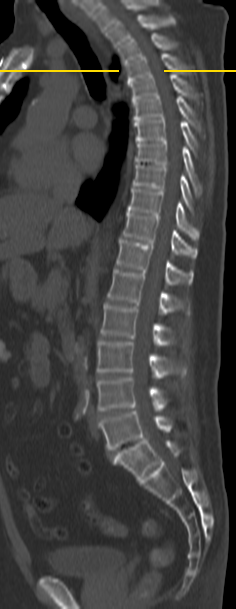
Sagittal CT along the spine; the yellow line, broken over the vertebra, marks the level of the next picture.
The line crosses the T4 vertebral body.
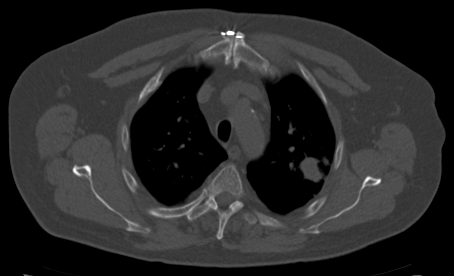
CT, axial slice, bone window.
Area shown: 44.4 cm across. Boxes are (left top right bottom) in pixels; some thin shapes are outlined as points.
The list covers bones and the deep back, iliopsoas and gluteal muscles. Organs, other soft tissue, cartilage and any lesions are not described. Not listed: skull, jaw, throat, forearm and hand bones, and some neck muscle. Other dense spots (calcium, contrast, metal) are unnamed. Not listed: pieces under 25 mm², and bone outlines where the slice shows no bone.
[{"structure": "T4 vertebra", "location": "(208 165 241 195) and outline 241,204 243,206 237,212 230,214 229,218 224,224 223,235 221,236 221,238 218,238 216,234 219,230 219,214 217,209 213,209 211,207 215,207 221,211 229,211 236,205"}, {"structure": "part of T5", "location": "(187 194 217 219) and (245 214 255 223) and (230 200 241 207)"}, {"structure": "left 2nd rib", "location": "(299 63 326 104)"}, {"structure": "left 3rd rib", "location": "(335 142 341 169)"}, {"structure": "left 4th rib", "location": "(302 197 324 218)"}, {"structure": "left 5th rib", "location": "(256 213 280 226)"}, {"structure": "right 2nd rib", "location": "(138 70 161 102)"}, {"structure": "right 3rd rib", "location": "(122 125 127 150)"}, {"structure": "right 4th rib", "location": "(122 168 137 193)"}, {"structure": "right 5th rib", "location": "outline 205,188 207,194 204,199 183,215 158,216 150,212 153,208 182,207 194,201"}, {"structure": "sternum", "location": "(202 30 264 70)"}, {"structure": "left scapula", "location": "outline 367,176 379,178 380,182 377,185 366,186 355,205 338,216 324,221 319,226 318,232 301,230 351,205 356,200"}, {"structure": "right scapula", "location": "outline 85,164 90,166 94,190 105,202 125,218 148,230 127,229 121,217 96,197 89,181 74,174 75,165"}, {"structure": "left deep back muscles", "location": "(228 216 260 238)"}, {"structure": "right deep back muscles", "location": "(187 213 217 235)"}]